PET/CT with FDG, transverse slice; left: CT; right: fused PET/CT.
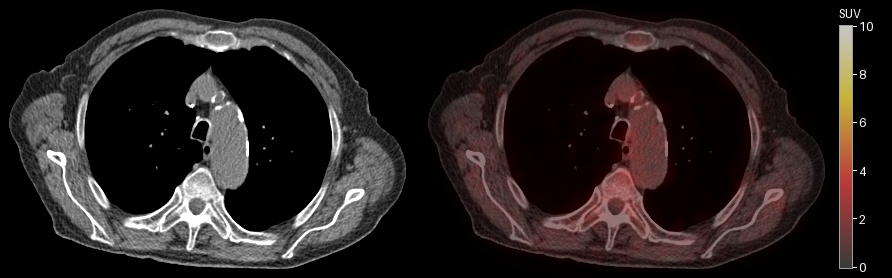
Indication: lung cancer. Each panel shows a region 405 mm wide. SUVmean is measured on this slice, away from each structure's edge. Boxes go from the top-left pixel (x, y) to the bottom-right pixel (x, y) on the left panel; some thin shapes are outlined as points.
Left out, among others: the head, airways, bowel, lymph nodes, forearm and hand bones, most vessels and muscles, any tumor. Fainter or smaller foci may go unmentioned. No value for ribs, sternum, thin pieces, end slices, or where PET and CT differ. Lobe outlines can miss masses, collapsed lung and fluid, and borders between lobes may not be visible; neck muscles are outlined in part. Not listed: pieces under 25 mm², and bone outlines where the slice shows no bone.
Thoracic level.
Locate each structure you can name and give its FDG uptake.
| Structure | Location | Uptake |
|---|---|---|
| left lower lobe | (226, 191) to (282, 230) | SUVmean 0.4 |
| left upper lobe | (212, 48) to (330, 218) | SUVmean 0.2 |
| right upper lobe | (85, 39) to (213, 213) | SUVmean 0.3 |
| aorta | (212, 107) to (247, 187) | SUVmean 1.3 |
| left deep back muscles | (198, 227) to (227, 249) | SUVmean 0.8 |
| right deep back muscles | (162, 224) to (187, 243) | SUVmean 0.7 |
| left scapula | outline (351, 189) (361, 189) (363, 195) (345, 205) (331, 225) (308, 232) (295, 245) (292, 254) (285, 256) (306, 231) (331, 222) | - |
| right scapula | outline (49, 150) (64, 155) (64, 175) (69, 190) (103, 229) (107, 241) (92, 237) (92, 222) (68, 194) (62, 168) (47, 156) | SUVmean 0.7 |
| sternum | (201, 30) to (236, 50) | - |
| vertebrae (parts of two levels) | (183, 168) to (219, 199) and outline (186, 196) (190, 196) (187, 206) (194, 216) (201, 214) (206, 204) (210, 204) (227, 228) (227, 238) (223, 238) (208, 221) (195, 223) (180, 219) (167, 230) (160, 230) (163, 220) (182, 206) and (186, 222) to (199, 249) | SUVmean 1.7 |
| right ribs | (77, 97) to (87, 146) and (89, 177) to (108, 207) and outline (175, 191) (180, 193) (180, 200) (159, 222) (157, 229) (126, 224) (132, 217) (144, 217) (162, 208) | - |
| left ribs | (329, 110) to (339, 155) and outline (322, 188) (325, 188) (324, 193) (313, 212) (301, 224) (294, 226) (298, 214) (311, 203) (311, 200) and outline (220, 198) (226, 212) (239, 226) (254, 233) (270, 234) (274, 241) (258, 244) (232, 239) (216, 208) | - |